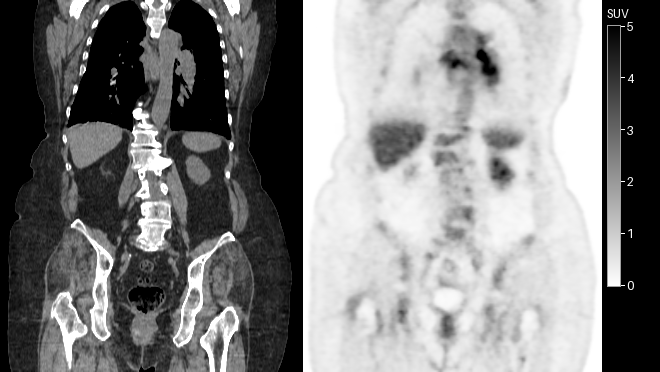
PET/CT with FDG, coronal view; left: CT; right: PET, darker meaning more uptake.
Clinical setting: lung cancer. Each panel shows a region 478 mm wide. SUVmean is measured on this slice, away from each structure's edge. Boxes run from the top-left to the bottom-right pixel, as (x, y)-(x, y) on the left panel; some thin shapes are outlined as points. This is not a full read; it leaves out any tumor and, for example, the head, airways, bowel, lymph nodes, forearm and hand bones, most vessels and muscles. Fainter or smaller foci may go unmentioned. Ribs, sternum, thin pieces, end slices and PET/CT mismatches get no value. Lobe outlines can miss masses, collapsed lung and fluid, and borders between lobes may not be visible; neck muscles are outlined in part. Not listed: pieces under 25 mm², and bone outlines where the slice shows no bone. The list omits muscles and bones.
The plane lies in the back part of the trunk.
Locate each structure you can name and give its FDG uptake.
Anatomy and uptake:
Left kidney: (186, 154)-(210, 185); SUVmean about 3.5
Right kidney: (105, 170)-(109, 174)
Liver: (68, 123)-(122, 167); SUVmean about 3.2
Left lower lobe: (170, 51)-(230, 138); SUVmean about 0.7
Right lower lobe: (68, 46)-(143, 129); SUVmean about 0.8
Left upper lobe: (168, 0)-(221, 62); SUVmean about 0.5
Right upper lobe: (91, 0)-(144, 46); SUVmean about 0.5
Spleen: (182, 132)-(221, 152); SUVmean about 2.8
Aorta: (151, 28)-(180, 125); SUVmean about 2.2
Left iliac vein: (167, 246)-(176, 255)
Pulmonary artery: (183, 56)-(191, 69)
A focus of increased uptake lies in the chest, left of the midline, next to the aorta and the pulmonary artery, at (173, 49)-(192, 74); peak over SUV 5, where the scale ends. There is a focus of increased uptake in the chest, near the midline (peak over SUV 5, where the scale ends), at (145, 60)-(156, 67).